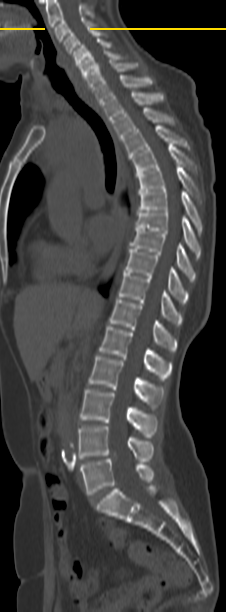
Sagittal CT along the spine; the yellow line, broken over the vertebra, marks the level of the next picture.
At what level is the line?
The line runs through the body of C3.
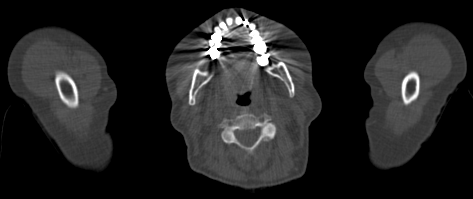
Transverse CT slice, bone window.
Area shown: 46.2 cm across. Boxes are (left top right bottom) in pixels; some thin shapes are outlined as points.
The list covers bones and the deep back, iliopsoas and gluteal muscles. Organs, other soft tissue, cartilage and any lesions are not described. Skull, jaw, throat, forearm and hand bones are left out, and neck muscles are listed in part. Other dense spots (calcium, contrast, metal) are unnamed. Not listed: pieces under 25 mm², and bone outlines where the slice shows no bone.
Structures:
- C3 vertebra: (219 113 275 143)
- Part of C4: (238 141 260 152)
- Left humerus: (401 70 419 105)
- Right humerus: (55 70 78 108)